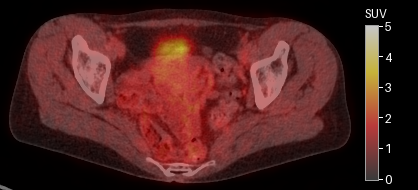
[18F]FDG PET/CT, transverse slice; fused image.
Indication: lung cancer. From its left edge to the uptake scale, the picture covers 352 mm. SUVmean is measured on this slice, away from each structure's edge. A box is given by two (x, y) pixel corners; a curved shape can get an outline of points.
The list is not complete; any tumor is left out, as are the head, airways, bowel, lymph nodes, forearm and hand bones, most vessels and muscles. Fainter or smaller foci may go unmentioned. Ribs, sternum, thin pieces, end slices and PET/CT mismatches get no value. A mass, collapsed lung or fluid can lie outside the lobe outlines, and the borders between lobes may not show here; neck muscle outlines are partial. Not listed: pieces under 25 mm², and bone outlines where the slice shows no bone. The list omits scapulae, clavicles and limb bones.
Pelvis.
Structures:
- Left iliac artery: (245, 41)-(251, 48)
- Right iliac artery: (111, 37)-(116, 42)
- Left iliac vein: (237, 46)-(248, 63)
- Right iliac vein: (114, 41)-(125, 56)
- Left gluteus maximus: (226, 106)-(321, 162); SUVmean 0.8
- Right gluteus maximus: outline (37, 94) (116, 127) (141, 152) (147, 165) (128, 159) (104, 143) (49, 125) (41, 119); SUVmean 0.8
- Left gluteus medius: outline (314, 41) (324, 44) (333, 64) (327, 96) (318, 106) (275, 113) (275, 107) (282, 101) (307, 89) (314, 80) (314, 58) (308, 51) (309, 44); SUVmean 0.9
- Right gluteus medius: (29, 38)-(65, 102); SUVmean 0.9
- Left gluteus minimus: (279, 41)-(310, 102); SUVmean 0.8
- Right gluteus minimus: outline (55, 34) (62, 37) (62, 59) (82, 93) (61, 82) (49, 62) (49, 44); SUVmean 1.0
- Left iliopsoas: (248, 23)-(294, 60); SUVmean 0.9
- Right iliopsoas: (66, 18)-(113, 56); SUVmean 1.0
- Left hip bone: (250, 42)-(289, 108); SUVmean 0.9
- Right hip bone: (72, 36)-(109, 102); SUVmean 0.9
- Sacrum: outline (146, 158) (151, 158) (161, 165) (183, 163) (198, 168) (212, 160) (214, 164) (206, 165) (191, 176) (186, 176) (182, 170) (173, 170) (172, 174) (166, 176) (157, 165) (146, 161)